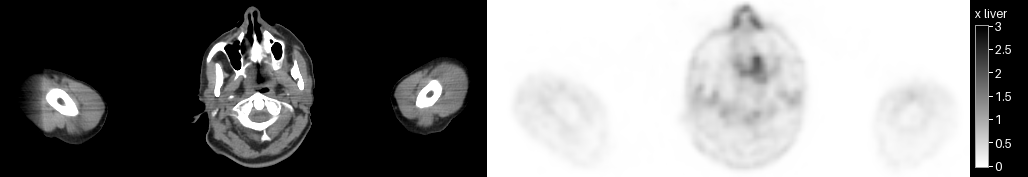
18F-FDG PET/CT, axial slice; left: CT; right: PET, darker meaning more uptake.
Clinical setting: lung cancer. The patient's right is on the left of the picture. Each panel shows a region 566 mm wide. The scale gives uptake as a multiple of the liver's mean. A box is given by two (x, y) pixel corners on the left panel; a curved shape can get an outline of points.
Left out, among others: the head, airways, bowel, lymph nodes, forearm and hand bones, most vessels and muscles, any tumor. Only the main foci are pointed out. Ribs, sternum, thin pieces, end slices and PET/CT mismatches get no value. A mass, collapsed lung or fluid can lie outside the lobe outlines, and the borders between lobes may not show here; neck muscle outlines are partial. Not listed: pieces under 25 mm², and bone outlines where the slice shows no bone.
Level of the upper cervical spine.
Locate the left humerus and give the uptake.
At (416, 80)-(441, 107); mean uptake 0.4 times the liver's.
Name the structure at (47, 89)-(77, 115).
Right humerus, mean uptake 0.3 times the liver's.
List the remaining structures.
Cervical vertebrae (parts of two levels): outline (256, 93) (287, 104) (291, 110) (281, 104) (278, 113) (272, 114) (265, 100) (256, 97) (251, 101) (246, 117) (257, 124) (274, 120) (263, 129) (248, 127) (241, 122) (238, 113) (233, 109) and (254, 99)-(263, 109) and (262, 134)-(268, 140); mean uptake 0.7 times the liver's
Focal uptake at the level of the upper neck, near the midline, in front of the spine, at (254, 56)-(275, 76): peak uptake 2.0 times the liver's mean. Focal uptake at the level of the upper neck, over 4 cm in front of the spine, at (263, 17)-(273, 27): peak uptake 1.7 times the liver's mean. There is a focus of increased uptake at the level of the upper neck, over 4 cm in front of the spine (peak uptake 1.6 times the liver's mean), at (246, 16)-(252, 27).